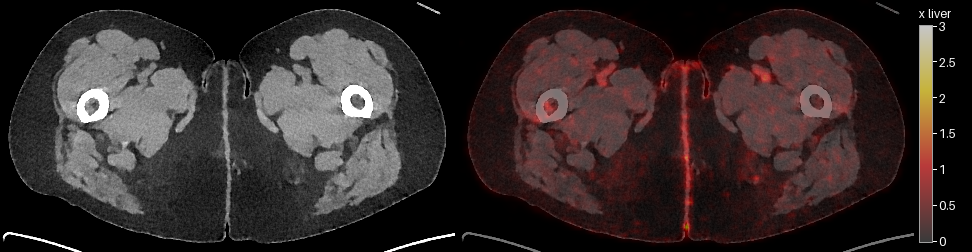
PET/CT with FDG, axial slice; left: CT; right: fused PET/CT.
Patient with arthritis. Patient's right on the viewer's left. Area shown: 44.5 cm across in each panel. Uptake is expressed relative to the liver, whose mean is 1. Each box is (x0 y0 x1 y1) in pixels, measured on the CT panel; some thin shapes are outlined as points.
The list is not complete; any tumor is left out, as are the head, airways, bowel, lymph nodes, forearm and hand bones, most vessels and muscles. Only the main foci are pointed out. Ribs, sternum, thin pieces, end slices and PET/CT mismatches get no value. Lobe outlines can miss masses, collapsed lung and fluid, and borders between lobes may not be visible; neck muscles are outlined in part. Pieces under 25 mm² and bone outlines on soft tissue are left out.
Level of the upper thighs, below the pelvic bones.
Outlined structures:
Left gluteus maximus: (324 131 394 207); about 0.2 x liver
Right gluteus maximus: (61 135 134 208); about 0.2 x liver
Left femur: (340 82 373 116); about 0.3 x liver
Right femur: (76 87 109 121); about 0.4 x liver